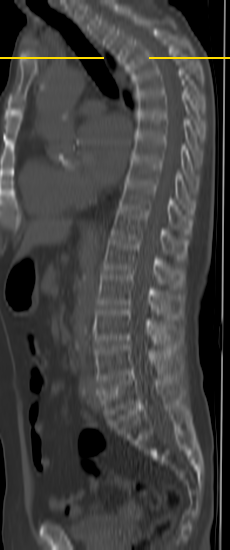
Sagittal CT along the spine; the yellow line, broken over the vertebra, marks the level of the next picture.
The line runs through the body of T4.
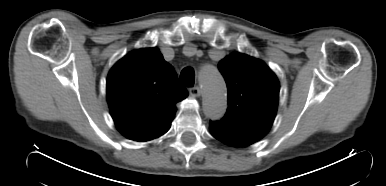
CT, axial slice, soft-tissue window.
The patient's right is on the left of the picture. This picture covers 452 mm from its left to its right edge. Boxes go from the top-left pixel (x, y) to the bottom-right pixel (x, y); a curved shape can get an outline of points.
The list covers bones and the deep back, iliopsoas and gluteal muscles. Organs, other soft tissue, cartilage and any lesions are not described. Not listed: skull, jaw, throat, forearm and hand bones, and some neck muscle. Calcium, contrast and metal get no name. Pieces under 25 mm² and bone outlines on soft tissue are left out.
The part of T3 is at (185, 99) to (194, 102). T4 vertebra at (176, 103) to (200, 123). Part of T5: outline (178, 124) (199, 124) (201, 128) (200, 141) (204, 147) (189, 156) (187, 166) (187, 159) (181, 151) (162, 144) (175, 141). Left 1st rib: (238, 35) to (256, 56). The left 2nd rib is at (269, 62) to (282, 76). The left 3rd rib is at (279, 89) to (285, 103). Left 4th rib at (273, 116) to (279, 131). Left 5th rib: (251, 141) to (266, 151) and (202, 127) to (210, 139). The right 1st rib is at (135, 33) to (156, 47). The right 2nd rib is at (109, 49) to (125, 65). Right 3rd rib: (101, 79) to (105, 94). Right 4th rib at (105, 113) to (112, 128). The right 5th rib is at outline (173, 123) (175, 124) (174, 134) (162, 139) (158, 144) (128, 148) (122, 143) (123, 139) (140, 143) (156, 140) (167, 133). Sternum at (177, 17) to (217, 32). Left clavicle: (212, 23) to (230, 45). The right clavicle is at (163, 24) to (183, 43). Left humerus: (319, 39) to (360, 81). Right humerus: (27, 19) to (70, 64). Left scapula: outline (315, 69) (332, 82) (331, 88) (320, 101) (308, 105) (294, 130) (271, 152) (257, 155) (259, 150) (271, 148) (292, 129) (305, 106). Right scapula: outline (70, 53) (73, 54) (79, 98) (83, 107) (96, 126) (108, 138) (121, 144) (119, 149) (103, 140) (97, 134) (82, 108) (75, 91) (65, 86) (53, 71) (55, 65) (63, 62). Left deep back muscles: (193, 150) to (217, 163). Right deep back muscles: (158, 149) to (183, 163).